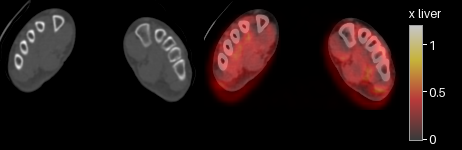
[18F]FDG PET/CT, transverse slice (bone window); left: CT; right: fused PET/CT.
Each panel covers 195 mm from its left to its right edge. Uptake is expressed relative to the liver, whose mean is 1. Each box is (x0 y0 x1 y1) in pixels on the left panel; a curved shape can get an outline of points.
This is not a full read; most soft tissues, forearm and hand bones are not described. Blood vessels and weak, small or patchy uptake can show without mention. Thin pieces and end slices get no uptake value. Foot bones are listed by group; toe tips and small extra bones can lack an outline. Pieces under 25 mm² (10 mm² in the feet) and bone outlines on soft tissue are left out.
Ankle or foot level.
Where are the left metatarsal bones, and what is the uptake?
Outline 142,23 147,23 152,29 161,28 174,39 184,61 183,80 177,77 167,53 158,43 142,45 135,34 135,29; mean uptake 0.3 times the liver's.
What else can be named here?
Right metatarsal bones: outline 38,20 45,23 45,28 36,34 23,65 18,70 14,56 21,40 and (52 15 64 32); mean uptake 0.3 times the liver's